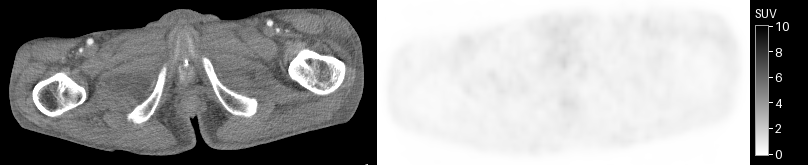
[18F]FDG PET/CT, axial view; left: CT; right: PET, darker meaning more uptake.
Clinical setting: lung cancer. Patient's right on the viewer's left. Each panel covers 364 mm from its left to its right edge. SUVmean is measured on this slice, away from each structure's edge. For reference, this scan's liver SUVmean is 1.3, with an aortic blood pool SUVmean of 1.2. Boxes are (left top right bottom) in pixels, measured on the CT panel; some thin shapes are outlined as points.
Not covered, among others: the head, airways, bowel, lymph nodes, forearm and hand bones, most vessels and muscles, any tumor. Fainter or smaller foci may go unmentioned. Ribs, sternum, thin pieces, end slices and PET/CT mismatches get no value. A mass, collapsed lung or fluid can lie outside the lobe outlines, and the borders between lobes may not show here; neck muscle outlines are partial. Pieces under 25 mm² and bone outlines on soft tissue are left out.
The slice passes through the pelvis.
Left gluteus maximus (219 101 336 143): SUVmean 0.6. Right gluteus maximus (60 119 170 146): SUVmean 0.5. The left iliopsoas is at (288 42 301 54). Left inferior pubic (ischiopubic) ramus and ischium outline 202,58 209,59 222,86 237,95 255,99 256,108 252,115 233,114 223,106 203,68: SUVmean 0.4. The right inferior pubic (ischiopubic) ramus and ischium are at outline 163,67 166,67 166,75 158,103 146,120 136,123 128,115 150,97, SUVmean 0.5. The left femur is at (288 49 345 95), SUVmean 0.3. Right femur, (32 72 85 116), SUVmean 0.3.